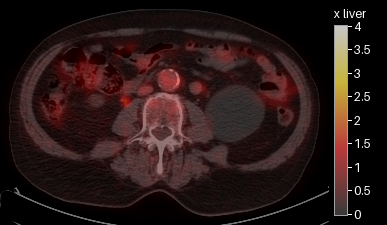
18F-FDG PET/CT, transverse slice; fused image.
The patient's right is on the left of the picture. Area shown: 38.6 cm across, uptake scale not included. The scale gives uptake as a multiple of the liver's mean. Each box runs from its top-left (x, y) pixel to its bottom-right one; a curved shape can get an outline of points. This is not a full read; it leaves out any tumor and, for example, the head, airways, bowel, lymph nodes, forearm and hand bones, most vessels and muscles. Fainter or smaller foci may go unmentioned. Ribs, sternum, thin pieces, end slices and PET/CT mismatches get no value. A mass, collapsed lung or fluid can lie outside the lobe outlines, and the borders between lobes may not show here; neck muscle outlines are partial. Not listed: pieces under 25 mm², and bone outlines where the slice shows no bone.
The slice passes through the abdomen.
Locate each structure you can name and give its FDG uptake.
[{"structure": "aorta", "location": "(157, 69) to (179, 91)", "uptake": "about 1.1 x liver"}, {"structure": "IVC", "location": "(137, 85) to (152, 94)"}, {"structure": "left paraspinal muscles", "location": "(166, 150) to (205, 186)", "uptake": "about 0.3 x liver"}, {"structure": "right paraspinal muscles", "location": "(114, 147) to (155, 184)", "uptake": "about 0.3 x liver"}, {"structure": "left psoas muscle", "location": "(187, 103) to (210, 141)", "uptake": "about 0.3 x liver"}, {"structure": "right psoas muscle", "location": "(114, 101) to (137, 135)", "uptake": "about 0.3 x liver"}, {"structure": "vertebrae (parts of two levels)", "location": "outline (162, 93) (176, 98) (181, 114) (179, 130) (191, 141) (184, 140) (179, 146) (168, 141) (161, 153) (159, 173) (157, 144) (154, 141) (142, 143) (138, 139) (130, 143) (127, 141) (143, 127) (143, 109) (147, 100) and (168, 144) to (172, 149)", "uptake": "about 0.6 x liver"}]